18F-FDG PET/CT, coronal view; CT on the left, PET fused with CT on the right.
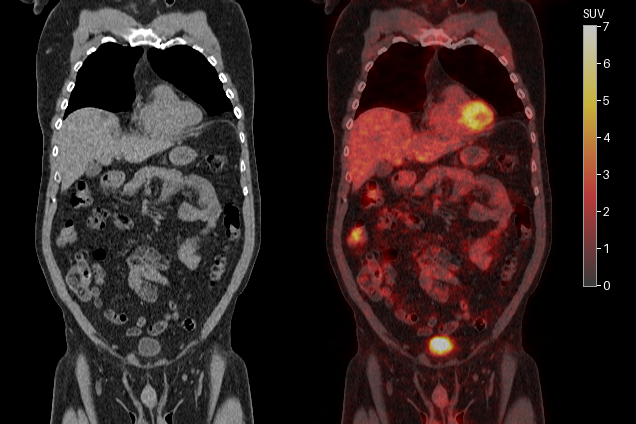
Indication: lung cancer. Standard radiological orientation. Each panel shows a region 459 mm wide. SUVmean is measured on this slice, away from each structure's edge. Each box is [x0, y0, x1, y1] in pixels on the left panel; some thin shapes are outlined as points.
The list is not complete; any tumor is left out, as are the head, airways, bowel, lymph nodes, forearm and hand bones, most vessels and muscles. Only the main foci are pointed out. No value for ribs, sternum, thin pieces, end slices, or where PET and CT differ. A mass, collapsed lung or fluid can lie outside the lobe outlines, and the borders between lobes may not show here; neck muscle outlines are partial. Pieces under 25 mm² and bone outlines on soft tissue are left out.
The plane lies in the middle of the trunk.
Structures:
Bladder: [138, 338, 159, 355]; peak above the display maximum of SUV 7
Gallbladder: [85, 161, 100, 175]; mean SUV 1.2
Liver: [58, 107, 172, 190]; mean SUV 2.4
Lower lobe of the right lung: [63, 113, 68, 117]
Middle lobe of the right lung: [65, 84, 134, 112]; mean SUV 0.5
Upper lobe of the left lung: [148, 45, 231, 115]; mean SUV 0.3
Upper lobe of the right lung: [76, 43, 141, 93]; mean SUV 0.4
Pancreas: [124, 165, 182, 194]; mean SUV 1.7
Stomach with its contents: [168, 146, 196, 164]; mean SUV 1.3
Heart muscle: [168, 99, 203, 132]; mean SUV 4.4
Right atrium: [131, 113, 147, 123]
Left ventricle: [178, 105, 198, 125]; mean SUV 4.1
Right ventricle: [138, 84, 179, 136]; mean SUV 1.8
Portal or splenic vein: [115, 156, 120, 158]
Sternum: [127, 28, 160, 48]
Right ribs: [101, 38, 113, 42] and [87, 47, 94, 53] and [74, 62, 80, 70] and [67, 83, 73, 91] and [62, 99, 66, 108] and [55, 118, 61, 128] and [52, 144, 56, 155] and [54, 171, 59, 179]
Left ribs: [171, 38, 185, 44] and [193, 45, 202, 52] and [208, 56, 215, 65] and [219, 73, 226, 82] and [225, 90, 232, 98] and [234, 107, 240, 117] and [239, 131, 243, 142] and [241, 159, 245, 170] and [243, 186, 246, 194]
Further areas of uptake in the abdomen or pelvis: [61, 231, 67, 239]; SUV up to 5.1 here.